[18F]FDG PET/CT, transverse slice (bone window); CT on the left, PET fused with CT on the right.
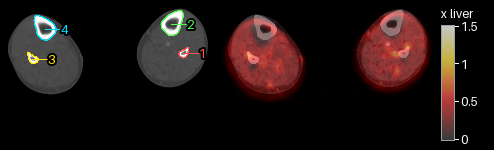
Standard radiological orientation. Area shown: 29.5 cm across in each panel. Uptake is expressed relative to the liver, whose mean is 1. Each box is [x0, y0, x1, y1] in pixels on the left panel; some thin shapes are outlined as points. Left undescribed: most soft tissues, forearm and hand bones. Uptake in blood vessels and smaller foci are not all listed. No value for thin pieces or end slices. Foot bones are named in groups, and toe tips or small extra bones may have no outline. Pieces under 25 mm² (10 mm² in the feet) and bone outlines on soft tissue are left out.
Lower legs.
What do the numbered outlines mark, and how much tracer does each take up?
1: left fibula
2: left tibia, mean uptake 0.2 times the liver's
3: right fibula
4: right tibia, mean uptake 0.2 times the liver's